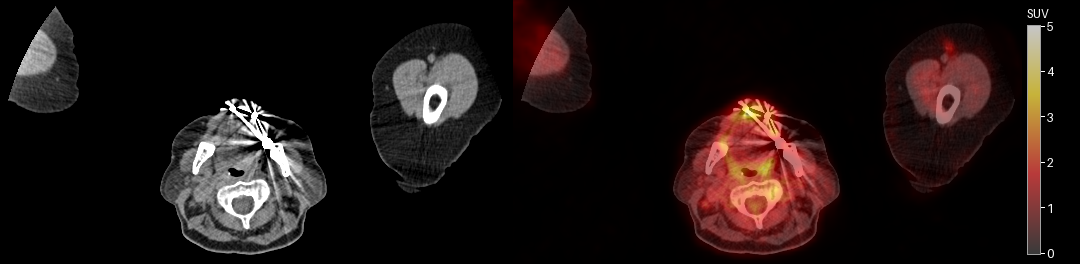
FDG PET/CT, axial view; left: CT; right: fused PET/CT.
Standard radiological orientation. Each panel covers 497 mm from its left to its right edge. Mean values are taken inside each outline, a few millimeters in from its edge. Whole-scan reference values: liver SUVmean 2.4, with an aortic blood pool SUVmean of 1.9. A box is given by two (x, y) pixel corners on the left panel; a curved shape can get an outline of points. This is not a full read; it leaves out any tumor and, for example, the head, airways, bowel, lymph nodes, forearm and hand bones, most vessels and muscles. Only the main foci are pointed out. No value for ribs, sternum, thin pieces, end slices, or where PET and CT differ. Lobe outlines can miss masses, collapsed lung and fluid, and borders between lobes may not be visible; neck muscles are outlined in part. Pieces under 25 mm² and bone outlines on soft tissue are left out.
Level of the upper cervical spine.
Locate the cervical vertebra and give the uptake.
At (217, 179)-(269, 227); SUVmean about 2.5.
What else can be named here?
Left humerus: (423, 84)-(446, 124); SUVmean about 0.8
A focus of increased uptake lies at the level of the upper neck, over 4 cm in front of the spine, near the midline, at (229, 107)-(243, 118); peak SUV 4.2 in this picture.